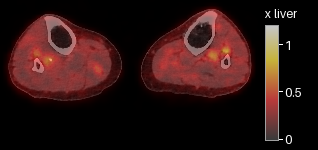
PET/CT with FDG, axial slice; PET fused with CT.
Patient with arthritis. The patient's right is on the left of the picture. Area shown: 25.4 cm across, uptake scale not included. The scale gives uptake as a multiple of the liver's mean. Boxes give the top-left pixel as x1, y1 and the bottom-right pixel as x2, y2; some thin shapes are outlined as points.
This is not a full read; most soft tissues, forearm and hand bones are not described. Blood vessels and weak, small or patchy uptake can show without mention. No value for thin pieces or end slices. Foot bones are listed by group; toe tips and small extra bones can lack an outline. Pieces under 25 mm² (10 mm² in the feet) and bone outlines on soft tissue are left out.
The slice passes through the lower legs.
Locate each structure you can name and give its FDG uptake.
On this slice:
- Left fibula: x1=221 y1=54 x2=231 y2=68
- Right fibula: x1=32 y1=58 x2=43 y2=71
- Left tibia: x1=184 y1=11 x2=215 y2=54; about 0.1 x liver
- Right tibia: x1=44 y1=15 x2=76 y2=54; about 0.1 x liver